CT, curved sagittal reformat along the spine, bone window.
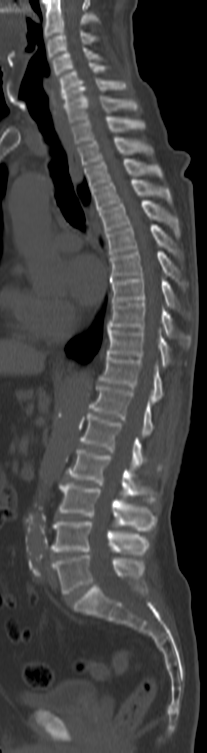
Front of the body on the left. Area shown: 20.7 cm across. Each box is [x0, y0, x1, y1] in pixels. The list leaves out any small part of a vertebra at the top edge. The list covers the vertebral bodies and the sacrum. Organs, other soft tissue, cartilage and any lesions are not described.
Vertebral bodies, top to bottom:
- C2: [44, 0, 64, 35] (only partly shown)
- C3: [47, 36, 65, 53]
- C4: [53, 54, 71, 71]
- C5: [61, 73, 79, 90]
- C6: [65, 89, 84, 104]
- C7: [67, 105, 85, 120]
- T1: [72, 123, 93, 140]
- T2: [80, 144, 100, 163]
- T3: [86, 165, 109, 185]
- T4: [92, 186, 118, 207]
- T5: [101, 207, 127, 228]
- T6: [108, 230, 135, 251]
- T7: [111, 254, 141, 275]
- T8: [113, 279, 144, 302]
- T9: [113, 306, 144, 326]
- T10: [110, 333, 144, 356]
- T11: [104, 360, 141, 386]
- T12: [93, 387, 132, 415]
- L1: [84, 417, 119, 446]
- L2: [71, 450, 107, 479]
- L3: [61, 484, 99, 515]
- L4: [55, 522, 90, 550]
- L5: [55, 555, 91, 591]
- Sacrum and coccyx: [72, 585, 183, 734]